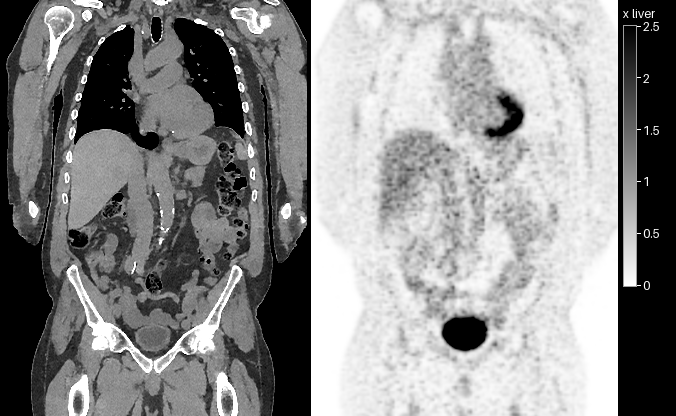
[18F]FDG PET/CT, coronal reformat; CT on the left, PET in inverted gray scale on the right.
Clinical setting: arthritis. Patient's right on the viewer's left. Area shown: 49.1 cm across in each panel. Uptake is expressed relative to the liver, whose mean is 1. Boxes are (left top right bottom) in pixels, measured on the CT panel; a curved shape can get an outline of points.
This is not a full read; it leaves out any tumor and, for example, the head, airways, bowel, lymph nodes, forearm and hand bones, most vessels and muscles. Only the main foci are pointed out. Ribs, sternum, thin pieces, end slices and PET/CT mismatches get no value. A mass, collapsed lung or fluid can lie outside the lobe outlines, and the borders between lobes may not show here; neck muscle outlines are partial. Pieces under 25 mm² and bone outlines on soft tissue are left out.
The plane lies in the middle of the trunk.
The left adrenal gland is at (182 182 185 184) and (175 175 177 180). The urinary bladder is at (135 322 169 350), peak above 2.5 times the liver's mean, the top of the scale. Liver (68 129 138 228): here 1.0 times the whole liver's mean. Left lower lobe: (233 127 243 135). Right lower lobe outline 110,117 120,120 129,120 133,117 139,136 146,136 148,132 153,132 158,137 158,141 153,146 144,146 137,143 131,131 121,131 115,128 89,129 79,135 77,139 74,139 78,129 83,129 96,121 109,119: mean uptake 0.2 times the liver's. Right middle lobe (77 91 133 129): mean uptake 0.2 times the liver's. The left upper lobe is at (175 17 243 128), mean uptake 0.2 times the liver's. Right upper lobe, (82 26 132 95), mean uptake 0.2 times the liver's. The pancreas is at (189 166 203 185), mean uptake 0.7 times the liver's. Spleen at (235 142 244 158). The stomach is at (172 135 216 165), mean uptake 0.8 times the liver's. Myocardium, outline 195,100 202,100 210,106 212,112 210,126 191,138 176,138 172,134 172,130 192,131 202,123 204,112 199,106 192,103, above 2.5 times the liver's mean, the top of the scale. Left atrium, (146 89 189 128), mean uptake 0.9 times the liver's. The right atrium is at (141 114 155 129), mean uptake 0.7 times the liver's. Left ventricle (173 104 203 131): mean uptake 1.5 times the liver's. The aorta is at (149 159 174 240) and (145 40 181 69), mean uptake 0.8 times the liver's. Left iliac artery at (136 262 142 274) and (186 309 191 313). The right iliac artery is at (124 259 134 273) and (110 289 118 301), mean uptake 0.8 times the liver's. Left external iliac vein: (181 319 189 329). Right iliac vein at (114 306 120 316). The inferior vena cava is at (128 151 153 250) and (140 125 148 134), mean uptake 0.8 times the liver's. The portal and splenic vein is at (184 170 189 179). Pulmonary artery (143 62 180 90): mean uptake 0.9 times the liver's. Left gluteus medius, (234 281 250 334), mean uptake 0.2 times the liver's. Right gluteus medius (52 289 70 340): mean uptake 0.2 times the liver's. The left gluteus minimus is at (222 294 236 338), mean uptake 0.2 times the liver's. Right gluteus minimus, (68 285 83 338), mean uptake 0.3 times the liver's. Left iliopsoas, outline 226,270 229,270 229,273 222,294 201,321 196,324 190,323 188,315 192,313 193,307 191,305 185,306 184,301 187,292 190,289 194,291 194,301 196,302 209,293 221,280 and outline 222,347 226,349 227,354 219,364 216,378 211,381 209,379 209,369 211,368 211,364 220,361 219,354, mean uptake 0.3 times the liver's. Right iliopsoas (81 274 113 321) and (85 356 97 378): mean uptake 0.2 times the liver's. The left ilium, acetabulum and pubic bone are at outline 233,265 239,267 241,275 229,292 222,307 217,328 213,333 203,336 196,350 192,353 186,354 183,351 176,351 173,359 160,374 157,374 154,370 154,361 172,349 176,341 185,332 201,324 207,318 209,312 225,291, mean uptake 0.4 times the liver's. Right ilium, acetabulum and pubic bone, outline 73,264 76,266 81,286 100,318 105,322 110,322 122,331 133,345 133,348 150,360 151,368 147,373 139,366 130,351 127,349 113,351 102,336 92,333 92,329 87,323 84,306 75,287 68,279 67,270, mean uptake 0.4 times the liver's. Right clavicle (71 0 101 8): mean uptake 0.4 times the liver's. Left femur, (217 372 237 415) and (199 339 213 353), mean uptake 0.2 times the liver's. Right femur (68 374 89 415) and (92 336 107 350): mean uptake 0.3 times the liver's. Left humerus (259 12 270 26) and (281 201 290 218): mean uptake 0.1 times the liver's. The right humerus is at (44 2 73 78) and (28 200 36 216), mean uptake 0.1 times the liver's. The left scapula is at (231 5 263 33) and (265 0 277 4), mean uptake 0.3 times the liver's. Right scapula, (82 6 91 19), mean uptake 0.4 times the liver's. Vertebra: (155 0 166 5). Right ribs: (114 25 124 31) and (98 36 103 43) and (87 56 91 65) and (81 75 86 83) and (75 92 81 99) and (71 109 77 119) and (70 127 74 138) and (67 150 70 161) and (65 172 67 181) and (62 194 67 203). Left ribs: (195 19 207 24) and (214 29 222 35) and (229 47 234 54) and (234 66 238 73) and (237 82 243 91) and (242 101 247 111) and (245 122 250 134) and (248 144 253 156) and (250 167 254 179) and (251 190 255 200).